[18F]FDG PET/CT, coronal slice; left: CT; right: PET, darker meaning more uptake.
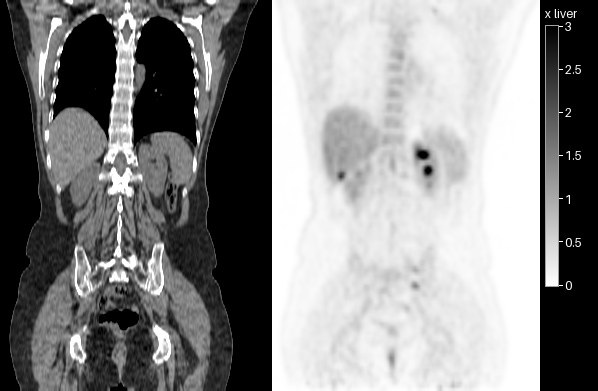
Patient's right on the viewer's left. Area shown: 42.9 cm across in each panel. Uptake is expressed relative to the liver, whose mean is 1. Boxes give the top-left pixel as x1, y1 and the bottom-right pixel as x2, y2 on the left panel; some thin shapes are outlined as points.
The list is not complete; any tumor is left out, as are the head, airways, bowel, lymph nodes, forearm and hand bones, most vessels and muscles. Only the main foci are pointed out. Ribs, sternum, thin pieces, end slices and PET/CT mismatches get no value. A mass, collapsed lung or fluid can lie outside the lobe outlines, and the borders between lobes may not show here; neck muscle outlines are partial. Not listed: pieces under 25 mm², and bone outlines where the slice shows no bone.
The plane lies in the back part of the trunk.
[{"structure": "left kidney", "location": "x1=138 y1=144 x2=167 y2=196", "uptake": "mean uptake 1.7 times the liver's"}, {"structure": "right kidney", "location": "x1=70 y1=166 x2=97 y2=205"}, {"structure": "liver", "location": "x1=50 y1=109 x2=106 y2=187", "uptake": "mean uptake on this slice 1.0 times the whole liver's mean outside the focus"}, {"structure": "left lower lobe", "location": "x1=133 y1=50 x2=195 y2=143", "uptake": "mean uptake 0.2 times the liver's"}, {"structure": "right lower lobe", "location": "x1=54 y1=59 x2=114 y2=124", "uptake": "mean uptake 0.2 times the liver's"}, {"structure": "left upper lobe", "location": "x1=138 y1=19 x2=194 y2=80", "uptake": "mean uptake 0.2 times the liver's"}, {"structure": "right upper lobe", "location": "x1=61 y1=16 x2=115 y2=65", "uptake": "mean uptake 0.2 times the liver's"}, {"structure": "spleen", "location": "x1=151 y1=131 x2=191 y2=184", "uptake": "mean uptake 0.7 times the liver's"}, {"structure": "aorta", "location": "x1=136 y1=66 x2=145 y2=90"}, {"structure": "left deep back muscles", "location": "x1=123 y1=188 x2=157 y2=252 and x1=131 y1=0 x2=145 y2=18", "uptake": "mean uptake 0.2 times the liver's"}, {"structure": "right deep back muscles", "location": "x1=78 y1=191 x2=115 y2=255 and x1=109 y1=0 x2=123 y2=18", "uptake": "mean uptake 0.3 times the liver's"}, {"structure": "left gluteus maximus", "location": "x1=171 y1=272 x2=208 y2=390", "uptake": "mean uptake 0.2 times the liver's"}, {"structure": "right gluteus maximus", "location": "x1=33 y1=269 x2=71 y2=390", "uptake": "mean uptake 0.2 times the liver's"}, {"structure": "left gluteus medius", "location": "x1=163 y1=253 x2=173 y2=290", "uptake": "mean uptake 0.2 times the liver's"}, {"structure": "right gluteus medius", "location": "x1=71 y1=260 x2=74 y2=271"}, {"structure": "left ilium", "location": "x1=147 y1=244 x2=163 y2=293", "uptake": "mean uptake 0.4 times the liver's"}, {"structure": "left ischium", "location": "x1=152 y1=325 x2=170 y2=365", "uptake": "mean uptake 0.4 times the liver's"}, {"structure": "right ilium", "location": "x1=75 y1=247 x2=90 y2=296", "uptake": "mean uptake 0.4 times the liver's"}, {"structure": "right ischium", "location": "x1=70 y1=335 x2=85 y2=362", "uptake": "mean uptake 0.3 times the liver's"}, {"structure": "right hip bone", "location": "x1=83 y1=325 x2=84 y2=331"}, {"structure": "sacrum", "location": "x1=122 y1=260 x2=148 y2=290 and outline 111,260 114,260 114,262 102,272 98,287 91,290 87,277 89,272 95,271 97,263 110,263 and x1=109 y1=269 x2=127 y2=281", "uptake": "mean uptake 0.5 times the liver's"}, {"structure": "right clavicle", "location": "x1=66 y1=0 x2=71 y2=2"}, {"structure": "left scapula", "location": "outline 198,16 201,16 200,30 203,46 205,52 208,53 211,69 208,90 206,90 206,69 200,31 189,21 182,21 182,19 197,19 and x1=206 y1=0 x2=215 y2=5"}, {"structure": "right scapula", "location": "outline 52,19 61,19 61,24 50,34 44,63 44,96 40,96 40,56 41,53 45,52 48,43"}, {"structure": "vertebrae (parts of 17 levels)", "location": "x1=124 y1=3 x2=129 y2=12 and x1=121 y1=13 x2=132 y2=21 and x1=113 y1=19 x2=123 y2=27 and x1=130 y1=19 x2=141 y2=27 and x1=118 y1=31 x2=134 y2=49 and x1=116 y1=50 x2=133 y2=62 and x1=116 y1=63 x2=132 y2=74 and x1=114 y1=75 x2=132 y2=87 and x1=113 y1=88 x2=132 y2=102 and x1=111 y1=103 x2=131 y2=115 and x1=109 y1=116 x2=132 y2=130 and x1=108 y1=131 x2=132 y2=149 and x1=108 y1=150 x2=117 y2=162 and x1=123 y1=150 x2=132 y2=162 and x1=100 y1=169 x2=141 y2=193 and x1=108 y1=188 x2=111 y2=193 and x1=129 y1=188 x2=133 y2=196 and x1=117 y1=197 x2=122 y2=212 and x1=117 y1=216 x2=121 y2=230 and x1=117 y1=231 x2=120 y2=243 and x1=113 y1=247 x2=120 y2=255 and x1=130 y1=256 x2=132 y2=259", "uptake": "mean uptake 0.8 times the liver's"}, {"structure": "right ribs", "location": "x1=92 y1=9 x2=96 y2=12 and x1=108 y1=22 x2=113 y2=24 and x1=64 y1=31 x2=70 y2=40 and x1=114 y1=31 x2=117 y2=37 and x1=57 y1=47 x2=61 y2=55 and x1=54 y1=63 x2=59 y2=71 and x1=53 y1=78 x2=57 y2=87 and x1=51 y1=94 x2=54 y2=102 and x1=49 y1=109 x2=52 y2=121 and x1=45 y1=131 x2=47 y2=140 and x1=47 y1=156 x2=50 y2=168 and x1=104 y1=156 x2=108 y2=162 and x1=57 y1=185 x2=60 y2=190"}, {"structure": "left ribs", "location": "x1=141 y1=19 x2=145 y2=24 and x1=177 y1=25 x2=184 y2=30 and x1=136 y1=31 x2=140 y2=37 and x1=187 y1=38 x2=193 y2=46 and x1=191 y1=53 x2=196 y2=62 and x1=193 y1=69 x2=197 y2=77 and x1=194 y1=88 x2=197 y2=99 and x1=194 y1=106 x2=197 y2=118 and x1=196 y1=131 x2=199 y2=143 and x1=193 y1=156 x2=195 y2=171 and x1=133 y1=156 x2=137 y2=165 and x1=183 y1=188 x2=186 y2=193"}]
Increased uptake in or close to the left kidney lies at x1=144 y1=150 x2=156 y2=159 and x1=152 y1=166 x2=159 y2=174; brightest of these: peak above 3 times the liver's mean, the top of the scale.
Focal uptake over the liver, at x1=67 y1=172 x2=70 y2=177: peak uptake 2.4 times the liver's mean.